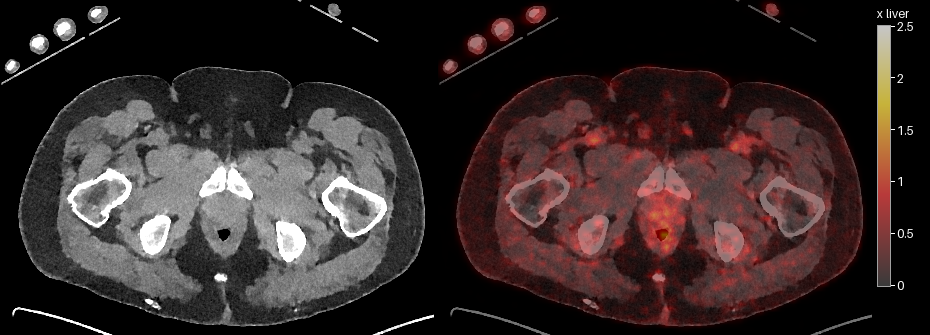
FDG PET/CT, axial slice; left: CT; right: fused PET/CT.
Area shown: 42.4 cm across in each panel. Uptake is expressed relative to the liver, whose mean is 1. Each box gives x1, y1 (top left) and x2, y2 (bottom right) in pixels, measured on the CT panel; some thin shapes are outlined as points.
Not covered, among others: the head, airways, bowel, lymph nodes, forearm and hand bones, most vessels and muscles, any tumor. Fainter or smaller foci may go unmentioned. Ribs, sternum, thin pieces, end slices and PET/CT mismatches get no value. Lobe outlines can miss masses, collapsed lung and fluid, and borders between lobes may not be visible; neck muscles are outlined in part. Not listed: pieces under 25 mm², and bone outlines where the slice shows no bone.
The slice passes through the pelvis.
Structures:
- Left gluteus maximus: x1=250 y1=235 x2=383 y2=305; mean uptake 0.3 times the liver's
- Right gluteus maximus: x1=61 y1=220 x2=195 y2=297; mean uptake 0.3 times the liver's
- Left iliopsoas: x1=322 y1=163 x2=335 y2=180
- Right iliopsoas: x1=119 y1=149 x2=140 y2=173; mean uptake 0.3 times the liver's
- Left ischium: x1=275 y1=222 x2=305 y2=262; mean uptake 0.4 times the liver's
- Left pubic bone: x1=226 y1=166 x2=253 y2=202; mean uptake 0.4 times the liver's
- Right ischium: x1=139 y1=216 x2=170 y2=255; mean uptake 0.5 times the liver's
- Right pubic bone: x1=199 y1=166 x2=225 y2=198; mean uptake 0.5 times the liver's
- Coccyx or lowest sacrum: x1=216 y1=275 x2=225 y2=282
- Left femur: x1=322 y1=176 x2=387 y2=236; mean uptake 0.2 times the liver's
- Right femur: x1=68 y1=168 x2=130 y2=225; mean uptake 0.2 times the liver's